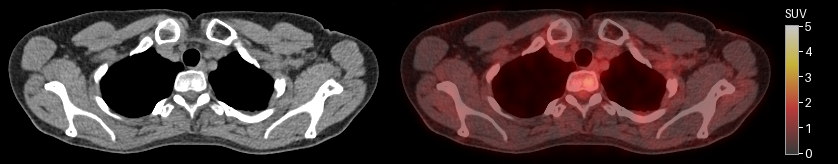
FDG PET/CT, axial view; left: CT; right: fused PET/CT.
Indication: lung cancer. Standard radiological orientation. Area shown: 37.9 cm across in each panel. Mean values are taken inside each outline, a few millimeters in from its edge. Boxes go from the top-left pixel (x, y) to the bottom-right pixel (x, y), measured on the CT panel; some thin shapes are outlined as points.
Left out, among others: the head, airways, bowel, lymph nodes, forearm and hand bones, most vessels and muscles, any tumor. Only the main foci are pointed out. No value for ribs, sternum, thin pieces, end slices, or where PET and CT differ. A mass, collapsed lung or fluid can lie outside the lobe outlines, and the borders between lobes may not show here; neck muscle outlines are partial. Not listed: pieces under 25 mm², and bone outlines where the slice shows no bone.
Chest.
Anatomy and uptake:
Left upper lobe: (210, 54) to (272, 111); SUVmean 0.5
Right upper lobe: (102, 49) to (181, 116); SUVmean 0.5
Left deep back muscles: (197, 108) to (224, 131); SUVmean 0.6
Right deep back muscles: (160, 108) to (187, 131); SUVmean 0.8
Left clavicle: (206, 20) to (238, 43); SUVmean 0.7
Right clavicle: (154, 19) to (181, 43); SUVmean 0.9
Left scapula: outline (329, 79) (340, 84) (342, 90) (324, 100) (313, 137) (305, 135) (311, 117) (304, 111) (288, 116) (268, 131) (287, 113) (309, 100); SUVmean 0.7
Right scapula: outline (51, 81) (60, 82) (69, 99) (77, 107) (98, 117) (112, 136) (97, 120) (84, 114) (75, 115) (72, 120) (76, 134) (67, 134) (68, 120) (62, 101) (55, 92) (45, 88); SUVmean 0.8
Vertebrae (parts of two levels): (174, 71) to (205, 90) and (199, 94) to (207, 99) and (174, 95) to (182, 99) and (174, 98) to (209, 118) and (162, 105) to (172, 116) and (211, 105) to (222, 113); SUVmean 1.8
Right ribs: (132, 37) to (152, 54) and (94, 65) to (107, 82) and (97, 97) to (119, 118) and (152, 100) to (165, 114)
Left ribs: (239, 48) to (259, 67) and (274, 80) to (284, 96) and outline (218, 102) (222, 102) (243, 115) (255, 115) (268, 109) (272, 111) (259, 121) (248, 122) (227, 114)